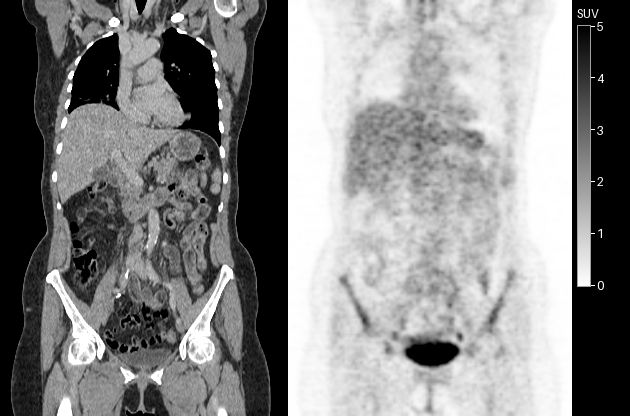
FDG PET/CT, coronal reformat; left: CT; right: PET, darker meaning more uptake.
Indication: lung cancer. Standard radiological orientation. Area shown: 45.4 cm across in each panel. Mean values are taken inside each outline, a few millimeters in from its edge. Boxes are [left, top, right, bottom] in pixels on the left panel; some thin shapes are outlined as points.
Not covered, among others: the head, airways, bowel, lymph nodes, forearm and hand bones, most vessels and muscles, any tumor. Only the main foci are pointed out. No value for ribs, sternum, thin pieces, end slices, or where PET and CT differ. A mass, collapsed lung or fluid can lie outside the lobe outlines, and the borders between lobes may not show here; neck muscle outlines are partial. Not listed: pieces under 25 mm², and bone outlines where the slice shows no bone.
The plane lies in the middle of the trunk.
| Structure | Location | Uptake |
|---|---|---|
| bladder | [122, 349, 169, 366] | peak above the display maximum of SUV 5 |
| gallbladder | [92, 165, 108, 179] | mean SUV 1.7, below the liver |
| liver | [57, 105, 175, 201] | mean SUV 2.2 |
| lower lobe of the left lung | [180, 99, 219, 145] | mean SUV 0.4, well below the liver |
| middle lobe of the right lung | [68, 86, 116, 110] | mean SUV 0.6, well below the liver |
| upper lobe of the left lung | [161, 30, 216, 110] | mean SUV 0.5, well below the liver |
| upper lobe of the right lung | [72, 34, 118, 89] | mean SUV 0.5, well below the liver |
| pancreas | [119, 176, 140, 209] and [150, 157, 177, 179] | mean SUV 1.8, below the liver |
| spleen | [211, 169, 219, 192] | - |
| stomach with its contents | [168, 133, 200, 160] | mean SUV 2.1, similar to the liver |
| left lobe of the thyroid | [142, 0, 154, 18] | mean SUV 1.8, below the liver |
| right lobe of the thyroid | [129, 0, 138, 20] | - |
| heart muscle | outline 168,94 172,94 179,99 186,114 184,123 172,128 155,125 152,119 153,116 162,122 172,122 177,119 177,109 166,98 | mean SUV 1.4, below the liver |
| left atrium | [134, 84, 165, 113] | mean SUV 1.7, below the liver |
| right atrium | [115, 92, 142, 119] | mean SUV 2.1, similar to the liver |
| left ventricle | [154, 99, 177, 121] | mean SUV 1.8, below the liver |
| aorta | [128, 39, 158, 65] and [147, 208, 158, 252] | mean SUV 1.5, below the liver |
| left iliac artery | [145, 255, 158, 282] and [164, 281, 174, 308] | - |
| left external iliac artery | [176, 317, 180, 321] | - |
| right iliac artery | [115, 272, 127, 293] | - |
| left iliac vein | [133, 259, 146, 278] | mean SUV 1.9, similar to the liver |
| left external iliac or femoral vein | [176, 322, 183, 333] | - |
| right iliac vein | [126, 257, 133, 269] and [101, 311, 108, 325] | - |
| IVC | [129, 245, 138, 256] and [135, 225, 140, 229] | - |
| portal or splenic vein | outline 112,150 118,150 127,164 133,167 141,176 142,185 133,183 133,180 121,170 111,155 and [156, 176, 163, 183] | mean SUV 1.9, similar to the liver |
| pulmonary artery | [136, 58, 160, 80] | mean SUV 1.6, below the liver |
| left gluteus medius | [224, 279, 238, 342] | mean SUV 0.8 |
| right gluteus medius | [40, 292, 56, 353] | mean SUV 1.0 |
| left gluteus minimus | [213, 298, 227, 346] | mean SUV 0.8 |
| right gluteus minimus | [54, 294, 67, 349] | mean SUV 0.7 |
| left iliopsoas muscle | outline 216,275 218,275 217,284 212,297 207,300 207,303 196,315 193,323 185,327 180,318 180,313 173,303 172,281 179,281 183,285 193,304 206,290 211,288 and [205, 354, 219, 383] | mean SUV 0.8 |
| right iliopsoas muscle | outline 111,270 114,270 114,282 109,299 102,311 99,323 92,329 87,325 86,320 82,318 81,313 72,303 65,289 67,287 84,304 89,305 103,277 and [70, 369, 80, 383] | mean SUV 0.9 |
| left iliac bone and acetabulum | outline 224,264 231,270 232,278 226,281 226,284 219,292 212,316 208,320 208,331 210,333 207,336 199,336 189,346 188,344 185,347 185,355 182,359 178,353 178,347 194,320 199,316 208,300 213,297 220,278 220,270 | mean SUV 2.1 |
| left pubis | [148, 369, 161, 383] | - |
| right iliac bone and acetabulum | outline 51,270 57,270 59,280 67,297 86,325 102,341 105,350 102,357 96,355 89,342 76,340 73,336 72,320 65,310 65,305 57,290 46,280 | mean SUV 2.1 |
| right pubis | [120, 367, 136, 381] | - |
| left clavicle | [171, 13, 182, 21] | - |
| right clavicle | [109, 17, 118, 27] | - |
| left femur | [188, 337, 213, 363] and [217, 407, 226, 415] | mean SUV 1.0 |
| right femur | [68, 339, 95, 366] and [57, 397, 71, 415] | mean SUV 0.8 |
| left humerus | [214, 0, 235, 16] | mean SUV 0.5 |
| right ribs | [103, 30, 111, 36] and [87, 43, 92, 48] and [75, 56, 80, 65] and [68, 71, 73, 80] and [68, 84, 71, 91] and [65, 99, 69, 108] and [61, 118, 66, 128] and [56, 144, 61, 153] and [53, 171, 55, 181] and [57, 202, 59, 207] | - |
| left ribs | [176, 28, 185, 35] and [196, 37, 203, 44] and [211, 51, 215, 57] and [213, 64, 217, 70] and [214, 81, 219, 87] and [217, 99, 221, 108] and [218, 122, 223, 132] and [220, 148, 224, 156] and [224, 174, 226, 183] and [218, 202, 222, 211] | - |
Increased uptake in or close to the bladder lies at [117, 341, 169, 364]; peak above the display maximum of SUV 5.